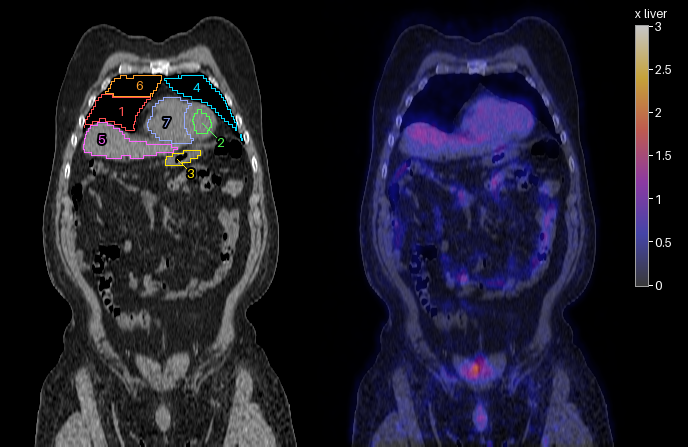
18F-FDG PET/CT, coronal slice; left: CT; right: fused PET/CT.
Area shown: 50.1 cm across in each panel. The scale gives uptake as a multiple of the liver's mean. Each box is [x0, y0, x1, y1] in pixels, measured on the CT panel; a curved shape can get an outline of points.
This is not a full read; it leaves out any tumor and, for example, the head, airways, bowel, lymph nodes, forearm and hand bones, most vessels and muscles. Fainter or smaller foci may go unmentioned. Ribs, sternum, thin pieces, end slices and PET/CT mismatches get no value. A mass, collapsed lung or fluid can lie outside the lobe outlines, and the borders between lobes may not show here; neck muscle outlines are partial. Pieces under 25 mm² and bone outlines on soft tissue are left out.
The plane lies in the front part of the trunk.
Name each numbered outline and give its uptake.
1: middle lobe of the right lung, about 0.3 x liver
2: left ventricle, about 0.8 x liver
3: stomach with its contents, about 0.5 x liver
4: upper lobe of the left lung, about 0.2 x liver
5: liver, here 0.7 times the whole liver's mean
6: upper lobe of the right lung, about 0.2 x liver
7: right ventricle, about 0.8 x liver
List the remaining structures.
Heart muscle: [185, 103, 216, 140]
Sternum: [150, 59, 169, 74]
Right ribs: [102, 78, 109, 90] and [89, 97, 94, 105] and [79, 116, 83, 127] and [72, 134, 76, 146] and [65, 166, 69, 177]
Left ribs: [209, 78, 217, 87] and [225, 97, 231, 105] and [235, 116, 241, 127] and [243, 131, 248, 143] and [252, 156, 256, 171]